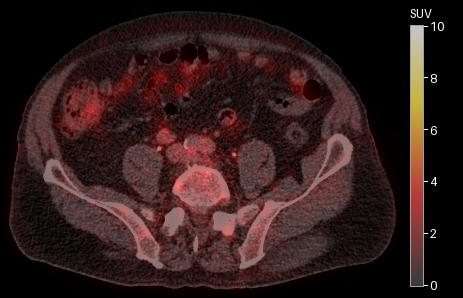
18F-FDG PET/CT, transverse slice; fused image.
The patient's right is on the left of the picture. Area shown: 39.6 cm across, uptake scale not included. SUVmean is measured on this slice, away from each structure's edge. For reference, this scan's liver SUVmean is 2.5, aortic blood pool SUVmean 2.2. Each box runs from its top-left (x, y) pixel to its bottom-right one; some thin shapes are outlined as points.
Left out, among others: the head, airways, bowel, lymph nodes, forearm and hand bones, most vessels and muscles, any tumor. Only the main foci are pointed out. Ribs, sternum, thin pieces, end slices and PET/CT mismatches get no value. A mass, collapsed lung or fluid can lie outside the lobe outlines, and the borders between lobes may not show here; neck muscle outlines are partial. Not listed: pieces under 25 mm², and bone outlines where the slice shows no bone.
Pelvis.
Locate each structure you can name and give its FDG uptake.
Structures:
- Left common iliac artery: (199, 137) to (215, 153)
- Right common iliac artery: (183, 135) to (199, 151)
- Left common iliac vein: (185, 152) to (207, 161)
- Right common iliac vein: (166, 145) to (184, 162); SUVmean 2.0, below the liver
- Left deep back muscles: (203, 239) to (235, 270); SUVmean 0.9
- Right deep back muscles: (162, 231) to (190, 268); SUVmean 0.8
- Left gluteus maximus: (268, 234) to (327, 267); SUVmean 0.5
- Right gluteus maximus: (102, 251) to (132, 264)
- Left gluteus medius: (270, 166) to (352, 242); SUVmean 0.9
- Right gluteus medius: outline (51, 186) (112, 215) (130, 232) (133, 244) (122, 247) (69, 222) (51, 201) (48, 193); SUVmean 0.7
- Left psoas: (237, 142) to (273, 190); SUVmean 0.8
- Left iliacus: outline (320, 142) (326, 142) (326, 156) (306, 187) (298, 193) (276, 199) (262, 199) (266, 192) (288, 178) (298, 177) (303, 160); SUVmean 0.9
- Right psoas: (123, 146) to (161, 193); SUVmean 0.9
- Right iliacus: (79, 183) to (130, 202); SUVmean 0.9
- Left ilium: outline (336, 132) (344, 135) (352, 145) (349, 162) (325, 177) (301, 199) (280, 208) (265, 231) (261, 258) (255, 264) (240, 268) (239, 248) (265, 203) (270, 200) (287, 202) (306, 191) (325, 161) (328, 138); SUVmean 1.3
- Right ilium: outline (49, 158) (56, 158) (68, 179) (82, 191) (106, 202) (129, 206) (158, 243) (161, 267) (137, 256) (133, 232) (115, 214) (55, 182) (45, 181) (43, 172); SUVmean 1.4
- Sacrum: (220, 205) to (258, 227) and (165, 212) to (181, 222) and (142, 208) to (153, 219)
- Vertebra: (173, 165) to (229, 205) and (216, 220) to (227, 234); SUVmean 2.3